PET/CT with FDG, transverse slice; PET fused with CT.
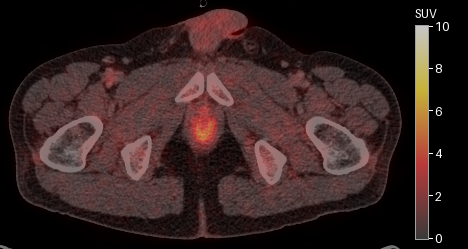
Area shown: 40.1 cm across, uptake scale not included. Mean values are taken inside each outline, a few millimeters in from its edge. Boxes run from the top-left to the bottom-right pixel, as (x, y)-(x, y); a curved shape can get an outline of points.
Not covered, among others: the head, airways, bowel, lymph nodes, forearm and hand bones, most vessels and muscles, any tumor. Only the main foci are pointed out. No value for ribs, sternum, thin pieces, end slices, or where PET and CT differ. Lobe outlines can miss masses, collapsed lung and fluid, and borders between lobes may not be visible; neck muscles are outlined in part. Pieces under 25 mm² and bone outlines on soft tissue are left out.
Pelvis.
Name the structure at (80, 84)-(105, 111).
Right iliopsoas, SUVmean 1.0.
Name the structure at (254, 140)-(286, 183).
Left ischium, SUVmean 1.5.
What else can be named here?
Left femur: (305, 116)-(368, 174); SUVmean 0.6
Left gluteus maximus: (222, 177)-(361, 214); SUVmean 0.7
Right femur: (40, 115)-(102, 172); SUVmean 0.6
Right pubic bone: (176, 72)-(202, 102); SUVmean 1.5
Left pubic bone: (206, 72)-(232, 106); SUVmean 1.4
Right gluteus maximus: (43, 174)-(181, 216); SUVmean 0.7
Right ischium: (122, 135)-(150, 179); SUVmean 1.3
Left iliopsoas: (307, 86)-(330, 113); SUVmean 1.1
Further areas of uptake in the abdomen or pelvis: (195, 121)-(212, 140); peak SUV 5.2 in this picture.